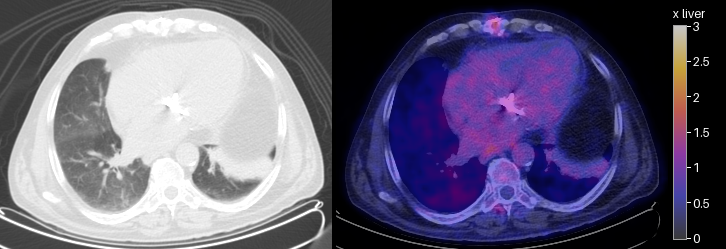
PET/CT with FDG, axial view (lung window); CT on the left, PET fused with CT on the right.
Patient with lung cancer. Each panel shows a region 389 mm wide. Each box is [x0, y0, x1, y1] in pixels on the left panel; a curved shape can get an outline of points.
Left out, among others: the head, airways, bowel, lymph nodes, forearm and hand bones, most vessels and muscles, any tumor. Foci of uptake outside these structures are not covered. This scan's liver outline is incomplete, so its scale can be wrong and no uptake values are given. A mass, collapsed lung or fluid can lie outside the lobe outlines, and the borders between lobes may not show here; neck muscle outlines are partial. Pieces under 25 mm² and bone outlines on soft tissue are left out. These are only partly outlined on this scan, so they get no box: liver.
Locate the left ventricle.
At [159, 48, 235, 122].
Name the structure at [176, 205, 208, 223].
Left paraspinal muscles.
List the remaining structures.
Left atrium: [127, 104, 193, 152]
Middle lobe of the right lung: [54, 58, 112, 145]
Lower lobe of the left lung: [192, 144, 261, 200] and [268, 146, 275, 159]
Left ribs: [255, 56, 273, 78] and [278, 106, 285, 137] and outline 276,167 277,174 267,190 252,204 237,211 206,206 186,186 188,181 203,200 220,205 233,205 252,195
Aorta: [176, 142, 198, 164]
Right paraspinal muscles: [140, 208, 167, 227]
Lower lobe of the right lung: [55, 131, 149, 212]
Right ventricle: [127, 41, 206, 88]
Sternum: [147, 27, 157, 32]
Heart muscle: outline 213,41 227,41 238,49 243,60 243,75 237,98 223,119 213,127 200,127 196,123 215,111 234,78 236,59 228,48 215,47 205,51 184,75 159,92 156,87 162,77 189,54
Right ribs: [48, 88, 58, 121] and [49, 151, 64, 185] and outline 152,184 155,192 148,199 145,208 131,217 119,222 102,223 85,214 122,214 141,202 149,193
Right scapula: [43, 192, 59, 202]
Right atrium: [107, 68, 153, 123]
Vertebrae (parts of two levels): [147, 158, 197, 212] and [167, 204, 174, 214]